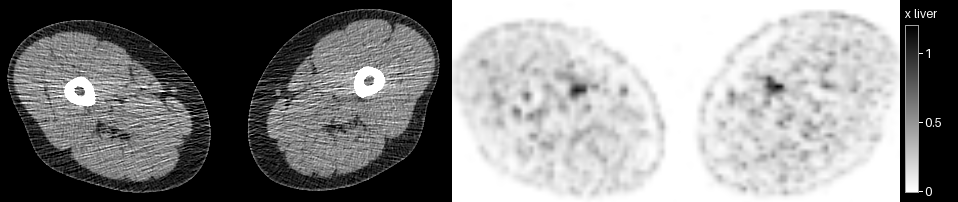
18F-FDG PET/CT, axial slice; left: CT; right: PET, darker meaning more uptake.
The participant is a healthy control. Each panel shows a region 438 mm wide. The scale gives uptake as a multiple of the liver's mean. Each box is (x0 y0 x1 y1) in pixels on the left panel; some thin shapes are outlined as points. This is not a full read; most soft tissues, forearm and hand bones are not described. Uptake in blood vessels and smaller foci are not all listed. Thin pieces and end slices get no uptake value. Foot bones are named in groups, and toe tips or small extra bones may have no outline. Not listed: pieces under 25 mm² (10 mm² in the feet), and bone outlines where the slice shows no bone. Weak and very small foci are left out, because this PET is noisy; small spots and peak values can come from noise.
The slice passes through the thighs.
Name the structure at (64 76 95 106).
Right femur, mean uptake 0.2 times the liver's.
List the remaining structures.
Left femur: (353 66 384 97); mean uptake 0.2 times the liver's